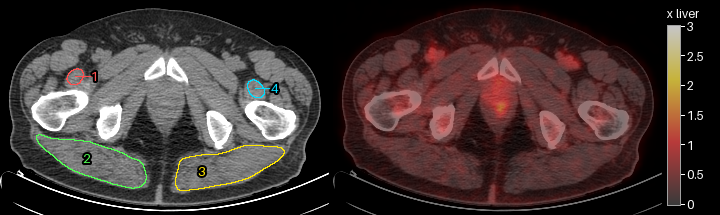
PET/CT with FDG, transverse slice; CT on the left, PET fused with CT on the right.
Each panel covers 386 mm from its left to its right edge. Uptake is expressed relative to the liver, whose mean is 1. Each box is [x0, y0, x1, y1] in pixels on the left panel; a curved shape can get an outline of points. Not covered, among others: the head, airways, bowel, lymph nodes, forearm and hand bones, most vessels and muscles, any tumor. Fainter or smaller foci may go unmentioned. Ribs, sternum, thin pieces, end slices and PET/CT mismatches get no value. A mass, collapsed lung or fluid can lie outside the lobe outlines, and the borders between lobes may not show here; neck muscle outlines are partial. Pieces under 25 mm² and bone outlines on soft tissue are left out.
Pelvic level.
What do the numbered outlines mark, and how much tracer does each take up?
1: right iliopsoas, mean uptake 0.3 times the liver's
2: right gluteus maximus, mean uptake 0.3 times the liver's
3: left gluteus maximus, mean uptake 0.3 times the liver's
4: left iliopsoas, mean uptake 0.2 times the liver's
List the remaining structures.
Left ischium: [207, 111, 231, 148]; mean uptake 0.6 times the liver's
Left pubic bone: [167, 57, 187, 82]; mean uptake 0.5 times the liver's
Right ischium: [97, 105, 120, 139]; mean uptake 0.7 times the liver's
Right pubic body: [144, 58, 164, 79]; mean uptake 0.6 times the liver's
Left femur: [245, 100, 295, 139]; mean uptake 0.4 times the liver's
Right femur: [32, 89, 88, 130]; mean uptake 0.4 times the liver's